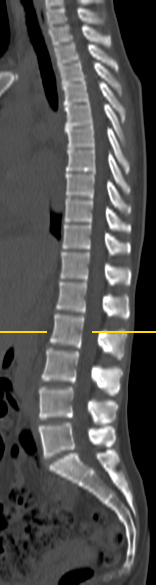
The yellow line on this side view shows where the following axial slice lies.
The line runs through the body of L2.
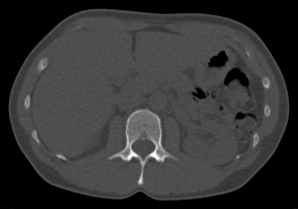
Transverse CT slice, bone window.
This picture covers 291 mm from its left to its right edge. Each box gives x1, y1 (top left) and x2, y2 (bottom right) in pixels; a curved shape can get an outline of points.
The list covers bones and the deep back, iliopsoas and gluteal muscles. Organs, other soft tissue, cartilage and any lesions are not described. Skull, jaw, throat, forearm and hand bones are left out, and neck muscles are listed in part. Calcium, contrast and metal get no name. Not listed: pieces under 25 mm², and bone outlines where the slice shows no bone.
| Structure | Location |
|---|---|
| L2 vertebra | outline 138,109 147,109 159,117 160,145 176,158 157,160 148,157 143,163 142,184 138,184 141,165 137,157 108,159 125,148 126,120 |
| left 9th rib | x1=262 y1=78 x2=269 y2=88 |
| left 10th rib | x1=265 y1=104 x2=269 y2=115 |
| left 11th rib | x1=253 y1=133 x2=258 y2=146 |
| right 9th rib | x1=37 y1=58 x2=47 y2=69 |
| right 10th rib | x1=25 y1=95 x2=29 y2=106 |
| right 11th rib | x1=31 y1=130 x2=38 y2=142 |
| right 12th rib | x1=56 y1=153 x2=65 y2=159 |
| left deep back muscles | x1=147 y1=161 x2=218 y2=192 |
| right deep back muscles | x1=68 y1=161 x2=138 y2=191 |
| left psoas | x1=165 y1=118 x2=178 y2=148 |
| right psoas | x1=108 y1=118 x2=121 y2=149 |